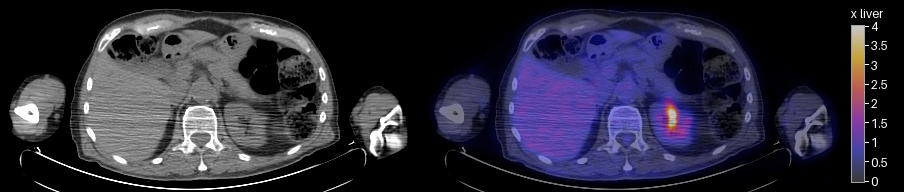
PET/CT with FDG, transverse slice; left: CT; right: fused PET/CT.
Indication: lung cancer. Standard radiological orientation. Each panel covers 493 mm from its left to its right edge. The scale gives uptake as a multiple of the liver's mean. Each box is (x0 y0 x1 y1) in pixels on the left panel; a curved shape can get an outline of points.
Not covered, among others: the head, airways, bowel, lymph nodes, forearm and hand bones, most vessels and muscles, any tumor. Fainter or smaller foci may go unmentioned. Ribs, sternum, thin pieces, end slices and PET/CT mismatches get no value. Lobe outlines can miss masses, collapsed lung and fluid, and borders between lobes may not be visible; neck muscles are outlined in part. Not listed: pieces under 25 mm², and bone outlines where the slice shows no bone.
Abdominal level.
On this slice:
Left adrenal gland: (220 88 231 94)
Right adrenal gland: (170 107 173 116)
Gallbladder: (122 61 159 75)
Left kidney: (225 103 264 145); mean uptake 1.4 times the liver's
Liver: (90 53 171 160) and (172 30 215 52); mean uptake on this slice 1.0 times the whole liver's mean
Pancreas: outline 201,48 212,49 222,57 234,72 244,77 260,99 241,97 229,88 226,80 211,72 212,61 192,58 192,54; mean uptake 0.6 times the liver's
Stomach: (219 34 251 66); mean uptake 0.6 times the liver's
Aorta: (190 80 214 101); mean uptake 0.9 times the liver's
Inferior vena cava: (169 80 187 104); mean uptake 0.8 times the liver's
Portal and splenic vein: (177 63 191 75)
Left deep back muscles: (207 151 251 172); mean uptake 0.4 times the liver's
Right deep back muscles: (147 154 196 173); mean uptake 0.6 times the liver's
Right psoas: (174 129 179 139)
Left humerus: outline 396,106 400,109 401,117 396,124 383,130 382,142 374,153 370,148 370,134 379,126 380,119; mean uptake 0.2 times the liver's
Right humerus: (15 103 38 122); mean uptake 0.1 times the liver's
Vertebrae (parts of two levels): (173 106 223 153) and (199 163 205 170); mean uptake 0.8 times the liver's
Right ribs: (99 36 110 51) and (87 78 91 89) and (84 102 87 112) and (87 128 94 140) and (113 155 125 163) and (152 158 161 163)
Left ribs: (319 68 324 80) and (323 93 326 102) and (320 112 325 121) and (288 145 300 153) and (239 154 250 160)
Increased uptake in or close to the left kidney lies at (241 103 252 131); peak above 4 times the liver's mean, the top of the scale.